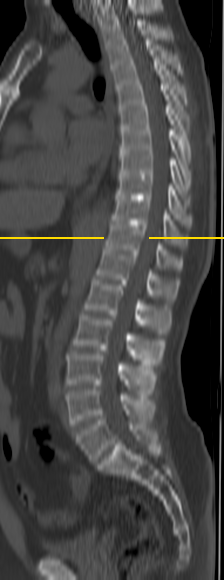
Sagittal CT along the spine; the yellow line, broken over the vertebra, marks the level of the next picture.
Level: T11.
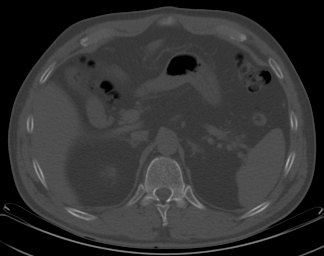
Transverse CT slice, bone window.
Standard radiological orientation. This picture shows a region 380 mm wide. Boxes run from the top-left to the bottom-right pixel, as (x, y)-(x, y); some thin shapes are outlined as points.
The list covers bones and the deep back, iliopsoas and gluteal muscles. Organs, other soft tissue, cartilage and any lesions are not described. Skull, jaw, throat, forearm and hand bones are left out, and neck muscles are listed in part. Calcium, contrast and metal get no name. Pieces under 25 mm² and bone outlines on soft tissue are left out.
Labeled structures:
- Part of T10: (157, 204)-(168, 225)
- T11 vertebra: (140, 157)-(185, 207)
- Left 7th rib: (269, 60)-(282, 78)
- Left 8th rib: (290, 112)-(296, 130)
- Left 9th rib: (284, 152)-(294, 175)
- Left 10th rib: (241, 202)-(269, 218)
- Left 11th rib: (183, 186)-(204, 208)
- Right 7th rib: (40, 65)-(53, 82)
- Right 8th rib: (27, 116)-(32, 132)
- Right 9th rib: (33, 160)-(46, 187)
- Right 10th rib: (66, 208)-(95, 220)
- Right 11th rib: (128, 185)-(144, 204)
- Left deep back muscles: (168, 208)-(223, 234)
- Right deep back muscles: (103, 207)-(159, 233)